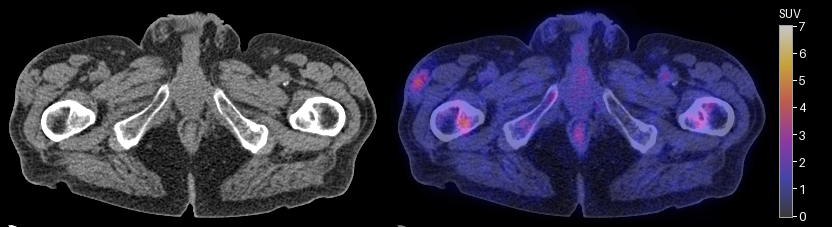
FDG PET/CT, axial slice; CT on the left, PET fused with CT on the right.
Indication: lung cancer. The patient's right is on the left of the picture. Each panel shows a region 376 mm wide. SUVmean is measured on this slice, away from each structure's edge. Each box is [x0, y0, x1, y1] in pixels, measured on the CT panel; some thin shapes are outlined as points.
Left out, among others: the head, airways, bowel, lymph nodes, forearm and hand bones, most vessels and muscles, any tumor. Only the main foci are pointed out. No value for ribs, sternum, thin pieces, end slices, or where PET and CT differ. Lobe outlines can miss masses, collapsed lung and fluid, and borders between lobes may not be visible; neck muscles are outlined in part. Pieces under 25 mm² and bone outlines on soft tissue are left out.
Pelvic level.
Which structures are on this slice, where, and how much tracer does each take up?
Outlined structures:
Left gluteus maximus: [223, 155, 331, 200]; SUVmean 0.9
Right gluteus maximus: [58, 153, 160, 195]; SUVmean 0.9
Left iliopsoas: [295, 91, 306, 100]
Right iliopsoas: [73, 91, 83, 98]
Left inferior pubic (ischiopubic) ramus and ischium: outline 215,88 222,90 244,118 266,128 266,141 260,149 252,152 243,146 216,107 213,100; SUVmean 1.0
Right inferior pubic (ischiopubic) ramus and ischium: outline 166,84 168,97 149,119 137,143 124,147 116,137 115,125 148,107 158,90; SUVmean 1.6
Left femur: [290, 96, 344, 136]; SUVmean 1.7
Right femur: [41, 99, 93, 141]; SUVmean 1.9